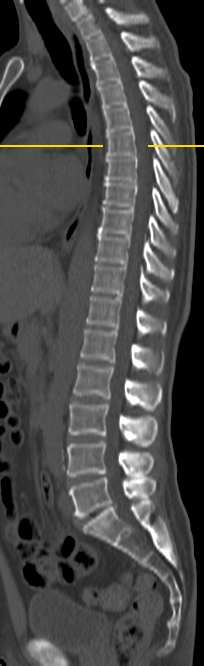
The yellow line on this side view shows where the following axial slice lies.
The line crosses the T6 vertebral body.
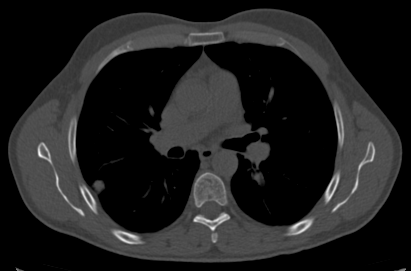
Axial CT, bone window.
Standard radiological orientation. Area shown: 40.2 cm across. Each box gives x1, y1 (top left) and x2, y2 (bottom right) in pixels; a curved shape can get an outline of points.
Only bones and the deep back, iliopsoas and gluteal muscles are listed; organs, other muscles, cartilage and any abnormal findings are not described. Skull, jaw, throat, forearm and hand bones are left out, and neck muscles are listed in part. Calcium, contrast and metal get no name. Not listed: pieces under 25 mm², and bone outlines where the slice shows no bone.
Part of T5 at x1=212 y1=233 x2=217 y2=242. The T6 vertebra is at x1=193 y1=172 x2=226 y2=207 and x1=193 y1=214 x2=229 y2=230. Left 3rd rib at x1=278 y1=39 x2=300 y2=56. Left 4th rib at x1=335 y1=103 x2=343 y2=147. Left 5th rib at x1=324 y1=172 x2=339 y2=204. Left 6th rib at x1=284 y1=219 x2=312 y2=235. Right 3rd rib at x1=96 y1=42 x2=132 y2=73. The right 4th rib is at x1=69 y1=117 x2=75 y2=164. The right 5th rib is at x1=81 y1=186 x2=97 y2=213. Right 6th rib at x1=113 y1=231 x2=145 y2=244. The sternum is at x1=187 y1=31 x2=223 y2=45. Left scapula at outline 369,142 373,144 375,150 373,159 361,167 356,189 344,203 333,210 353,188 358,165 365,155. The right scapula is at outline 42,142 50,153 60,189 73,205 81,209 83,215 65,200 56,186 52,166 38,155 37,148. The left deep back muscles are at x1=219 y1=223 x2=254 y2=247. The right deep back muscles are at x1=173 y1=225 x2=209 y2=247.